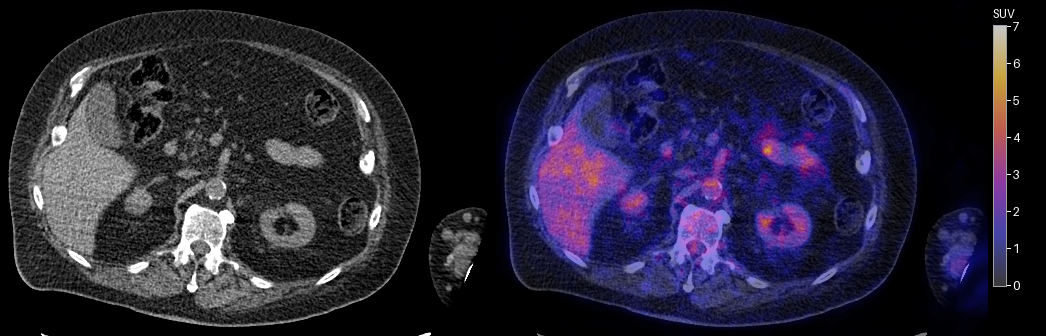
PET/CT with FDG, axial slice; left: CT; right: fused PET/CT.
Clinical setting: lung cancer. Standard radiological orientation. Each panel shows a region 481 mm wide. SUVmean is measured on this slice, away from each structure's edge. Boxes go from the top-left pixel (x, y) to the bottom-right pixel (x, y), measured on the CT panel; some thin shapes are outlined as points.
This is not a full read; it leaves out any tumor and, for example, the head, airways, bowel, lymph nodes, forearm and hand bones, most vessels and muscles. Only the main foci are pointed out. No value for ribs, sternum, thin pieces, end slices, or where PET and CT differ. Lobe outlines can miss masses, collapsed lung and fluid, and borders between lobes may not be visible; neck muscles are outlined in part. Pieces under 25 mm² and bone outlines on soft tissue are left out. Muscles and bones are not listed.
Abdomen.
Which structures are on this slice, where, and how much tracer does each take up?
Anatomy and uptake:
- Gallbladder: (86, 85) to (120, 146); mean SUV 1.0, well below the liver
- Left kidney: (260, 202) to (316, 247); mean SUV 2.6, similar to the liver
- Right kidney: (124, 188) to (151, 213); mean SUV 3.0, similar to the liver
- Liver: (43, 101) to (136, 253); mean SUV 2.8
- Pancreas: (186, 128) to (207, 156); mean SUV 1.2, below the liver
- Aorta: (204, 177) to (225, 198); mean SUV 3.0, similar to the liver
- IVC: (178, 170) to (194, 178)